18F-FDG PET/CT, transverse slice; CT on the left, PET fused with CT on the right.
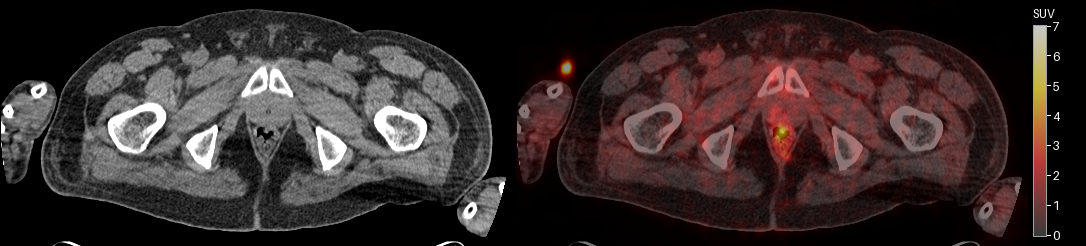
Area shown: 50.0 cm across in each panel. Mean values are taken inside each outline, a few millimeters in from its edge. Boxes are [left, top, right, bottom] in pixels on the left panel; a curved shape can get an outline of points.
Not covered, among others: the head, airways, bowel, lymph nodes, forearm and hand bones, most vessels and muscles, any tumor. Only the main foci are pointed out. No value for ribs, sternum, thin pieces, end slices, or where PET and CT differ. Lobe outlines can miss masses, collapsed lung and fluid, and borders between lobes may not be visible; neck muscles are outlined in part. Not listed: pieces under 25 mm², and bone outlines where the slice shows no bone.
Pelvis.
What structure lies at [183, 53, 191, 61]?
Right femoral artery.
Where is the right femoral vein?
At [198, 54, 202, 60].
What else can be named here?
Left femur: [374, 106, 426, 151]; SUVmean about 0.5
Right gluteus maximus: [87, 147, 242, 197]; SUVmean about 0.6
Right ischium: [186, 126, 217, 168]; SUVmean about 0.6
Left iliopsoas: [369, 79, 393, 104]; SUVmean about 0.9
Right iliopsoas: [146, 68, 174, 100]; SUVmean about 1.0
Left ischium: [316, 127, 346, 169]; SUVmean about 0.6
Left pubic body: [270, 67, 292, 97]; SUVmean about 1.4
Left gluteus maximus: [284, 147, 447, 204]; SUVmean about 0.5
Right pubic bone: [241, 67, 268, 96]; SUVmean about 1.9
Right femur: [108, 102, 166, 153]; SUVmean about 0.5
Focal uptake in or next to an elbow, forearm or hand, at [46, 62, 55, 73]: peak over SUV 7, where the scale ends.
There is increased uptake outside the named organs at [261, 126, 270, 138] (peak SUV 5.4 in this picture).